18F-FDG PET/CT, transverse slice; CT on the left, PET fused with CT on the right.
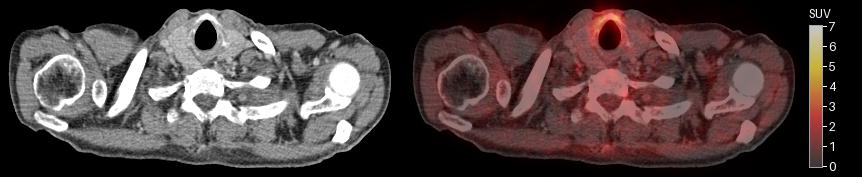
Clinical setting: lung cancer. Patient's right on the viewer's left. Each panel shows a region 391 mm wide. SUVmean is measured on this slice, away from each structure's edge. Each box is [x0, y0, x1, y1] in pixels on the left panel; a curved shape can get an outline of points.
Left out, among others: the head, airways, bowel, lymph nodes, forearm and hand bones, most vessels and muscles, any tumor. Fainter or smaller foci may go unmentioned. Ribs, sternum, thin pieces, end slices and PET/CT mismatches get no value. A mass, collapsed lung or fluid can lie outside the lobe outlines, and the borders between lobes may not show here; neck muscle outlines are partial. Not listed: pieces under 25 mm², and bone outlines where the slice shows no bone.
The slice passes through the thoracic inlet.
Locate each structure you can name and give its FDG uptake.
Left lobe of the thyroid: [225, 30, 233, 43] and [219, 51, 226, 58]. Right lobe of the thyroid [170, 27, 186, 48]: mean SUV 0.9. Left paraspinal muscles [212, 118, 240, 143]: mean SUV 0.9. Right paraspinal muscles [172, 113, 199, 142]: mean SUV 0.8. Left clavicle [251, 31, 274, 55]: mean SUV 1.3. The right clavicle is at outline 143,49 146,49 146,55 127,104 115,115 105,116 115,103 133,60, mean SUV 0.9. Left humerus, [326, 63, 359, 98], mean SUV 0.4. The right humerus is at [34, 54, 84, 111], mean SUV 0.4. The left scapula is at [301, 87, 350, 117] and [333, 120, 352, 142], mean SUV 0.9. Right scapula [36, 112, 66, 131] and [93, 83, 106, 113]: mean SUV 0.8. The vertebrae (parts of three levels) are at [188, 69, 217, 79] and [181, 76, 225, 122] and [220, 101, 243, 123] and [168, 110, 176, 120], mean SUV 1.3. The right rib is at [149, 83, 181, 99]. The left ribs are at [250, 76, 268, 88] and [227, 82, 241, 86] and [240, 101, 285, 119].
A focus of increased uptake lies in the lower neck, near the midline, at [188, 13, 216, 33]; SUV up to 3.7 here.